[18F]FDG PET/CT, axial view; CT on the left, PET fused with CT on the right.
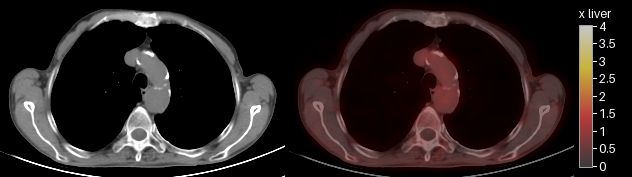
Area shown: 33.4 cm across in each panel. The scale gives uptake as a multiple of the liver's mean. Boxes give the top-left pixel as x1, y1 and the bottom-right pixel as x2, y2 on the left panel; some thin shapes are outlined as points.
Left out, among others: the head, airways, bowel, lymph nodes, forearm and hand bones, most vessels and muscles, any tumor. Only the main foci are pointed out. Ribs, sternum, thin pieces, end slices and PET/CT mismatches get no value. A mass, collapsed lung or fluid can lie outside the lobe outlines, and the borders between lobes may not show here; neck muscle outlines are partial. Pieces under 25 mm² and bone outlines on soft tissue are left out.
Chest.
Structures:
Left upper lobe: x1=147 y1=25 x2=233 y2=149; mean uptake 0.1 times the liver's
Right upper lobe: x1=51 y1=21 x2=144 y2=150; mean uptake 0.1 times the liver's
Aorta: x1=141 y1=56 x2=169 y2=113; mean uptake 0.7 times the liver's
Left deep back muscles: x1=142 y1=149 x2=164 y2=161
Right deep back muscles: x1=111 y1=148 x2=134 y2=160
Left scapula: outline 256,105 259,105 260,109 252,117 251,125 247,132 228,150 225,156 217,155 234,143 246,131 251,118 250,109 252,106
Right scapula: outline 28,101 34,106 33,120 38,131 64,158 56,157 54,149 37,132 32,121 32,116 24,105 24,103
Sternum: x1=135 y1=13 x2=158 y2=26
Vertebrae (parts of two levels): x1=113 y1=108 x2=164 y2=152 and x1=136 y1=149 x2=141 y2=160
Right ribs: x1=49 y1=70 x2=56 y2=94 and x1=48 y1=114 x2=56 y2=131 and x1=67 y1=145 x2=88 y2=157
Left ribs: x1=183 y1=22 x2=211 y2=41 and x1=233 y1=81 x2=238 y2=102 and x1=219 y1=124 x2=231 y2=140 and outline 153,125 155,125 155,130 170,146 184,150 203,149 203,152 196,156 188,156 169,149 153,134